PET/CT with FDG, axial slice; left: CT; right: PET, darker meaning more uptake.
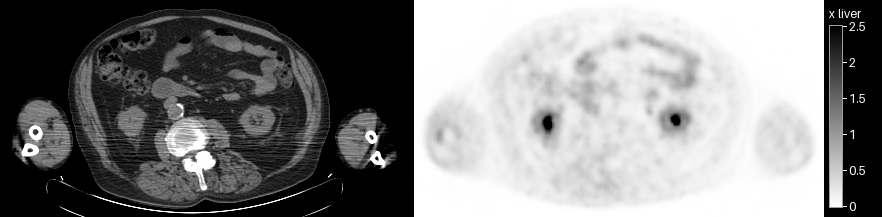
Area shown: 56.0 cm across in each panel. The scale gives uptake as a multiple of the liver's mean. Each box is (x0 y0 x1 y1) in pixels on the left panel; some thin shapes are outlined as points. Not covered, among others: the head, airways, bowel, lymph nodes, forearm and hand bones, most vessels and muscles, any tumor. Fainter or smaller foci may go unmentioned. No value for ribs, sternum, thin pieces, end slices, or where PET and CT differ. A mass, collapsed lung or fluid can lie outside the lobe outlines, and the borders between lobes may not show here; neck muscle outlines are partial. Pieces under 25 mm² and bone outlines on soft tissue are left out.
Abdomen.
Structures:
- Left kidney: (239 105 274 135); about 1.2 x liver
- Right kidney: (117 106 146 135); about 1.8 x liver
- Aorta: (168 104 183 119); about 0.6 x liver
- IVC: (164 96 176 107)
- Left paraspinal muscles: (206 157 257 191); about 0.2 x liver
- Right paraspinal muscles: (139 172 197 199); about 0.4 x liver
- Left psoas muscle: (207 120 227 146); about 0.2 x liver
- Right psoas muscle: (155 133 170 165); about 0.3 x liver
- Vertebrae (parts of two levels): (166 129 203 156) and (197 152 214 166) and (186 156 209 189) and (183 160 187 167)
On PET there is increased uptake at (257 114 265 125), in or next to the left kidney (peak above the display maximum of 2.5 x liver). On PET there is increased uptake at (129 115 137 130), in or next to the right kidney (peak above the display maximum of 2.5 x liver).